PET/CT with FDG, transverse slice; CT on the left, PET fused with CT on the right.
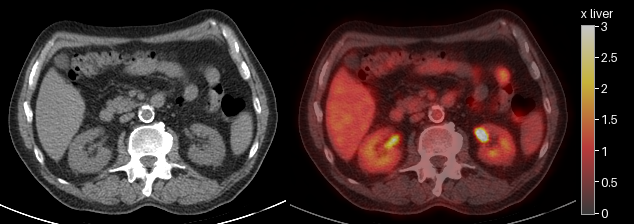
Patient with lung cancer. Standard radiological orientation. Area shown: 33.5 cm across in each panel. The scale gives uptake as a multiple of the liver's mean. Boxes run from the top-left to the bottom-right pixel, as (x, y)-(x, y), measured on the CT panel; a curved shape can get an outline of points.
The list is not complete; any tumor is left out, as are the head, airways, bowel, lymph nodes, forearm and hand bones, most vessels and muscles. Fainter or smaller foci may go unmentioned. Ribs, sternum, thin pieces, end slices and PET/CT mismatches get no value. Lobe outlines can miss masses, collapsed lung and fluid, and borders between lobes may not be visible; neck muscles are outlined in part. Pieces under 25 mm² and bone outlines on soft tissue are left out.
Abdomen.
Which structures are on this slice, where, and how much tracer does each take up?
| Structure | Location | Uptake |
|---|---|---|
| gallbladder | (55, 54)-(68, 67) | - |
| left kidney | (188, 124)-(224, 164) | mean uptake 1.2 times the liver's |
| right kidney | (69, 129)-(110, 172) | mean uptake 1.3 times the liver's |
| liver | (35, 67)-(84, 160) | mean uptake on this slice 1.1 times the whole liver's mean |
| pancreas | (107, 97)-(134, 112) | mean uptake 0.7 times the liver's |
| spleen | (230, 112)-(252, 155) | mean uptake 0.7 times the liver's |
| aorta | (138, 106)-(154, 121) | - |
| inferior vena cava | (120, 113)-(132, 121) | - |
| left deep back muscles | (155, 172)-(214, 202) | mean uptake 0.3 times the liver's |
| right deep back muscles | (84, 176)-(140, 202) | mean uptake 0.3 times the liver's |
| left psoas | (171, 141)-(178, 158) | - |
| right psoas | (118, 140)-(127, 162) | - |
| vertebrae (parts of two levels) | outline (143, 126) (156, 126) (165, 134) (164, 160) (183, 167) (173, 166) (169, 170) (170, 177) (163, 177) (156, 164) (158, 158) (152, 154) (144, 154) (138, 158) (140, 166) (132, 181) (128, 180) (124, 170) (110, 171) (127, 165) (132, 159) (129, 138) (134, 130) and (143, 167)-(162, 195) and (137, 168)-(144, 177) | mean uptake 0.6 times the liver's |
| right ribs | (24, 104)-(31, 121) and (34, 149)-(42, 162) and (58, 179)-(66, 183) | - |
| left ribs | (244, 67)-(249, 77) and (254, 98)-(260, 112) and (250, 143)-(257, 156) | - |
Increased uptake in or close to the left kidney lies at (185, 128)-(197, 141); peak over 3 x liver, where the scale ends. Increased uptake in or close to the right kidney lies at (97, 136)-(107, 146); peak uptake 2.9 times the liver's mean.